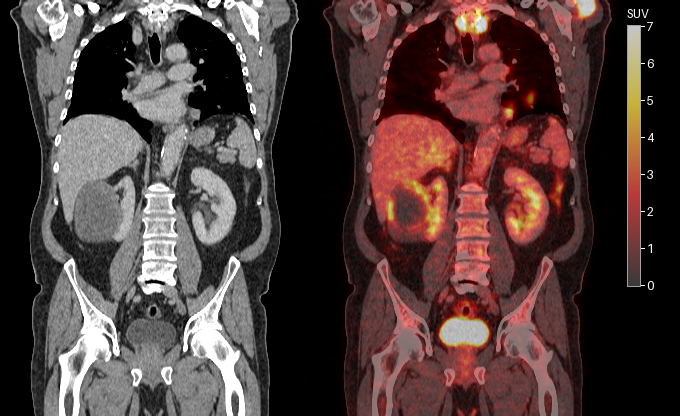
PET/CT with FDG, coronal view; left: CT; right: fused PET/CT.
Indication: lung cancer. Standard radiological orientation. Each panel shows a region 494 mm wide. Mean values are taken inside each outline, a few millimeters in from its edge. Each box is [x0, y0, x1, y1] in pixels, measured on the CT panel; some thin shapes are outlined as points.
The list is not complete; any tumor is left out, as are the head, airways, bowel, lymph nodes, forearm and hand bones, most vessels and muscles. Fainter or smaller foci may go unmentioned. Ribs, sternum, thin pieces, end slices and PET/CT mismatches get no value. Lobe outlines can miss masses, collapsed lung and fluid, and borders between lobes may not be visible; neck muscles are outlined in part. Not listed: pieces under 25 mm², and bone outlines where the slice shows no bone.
The plane lies in the middle of the trunk.
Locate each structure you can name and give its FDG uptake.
Outlined structures:
- Right adrenal: [127, 157, 137, 170]
- Bladder: [126, 319, 175, 346]; peak above the display maximum of SUV 7
- Left kidney: [191, 167, 235, 243]; mean SUV 3.2
- Right kidney: [75, 174, 135, 241]; mean SUV 2.8
- Liver: [58, 114, 141, 222]; mean SUV 2.6
- Lower lobe of the left lung: [194, 103, 252, 125]; mean SUV 0.3
- Lower lobe of the right lung: outline 71,103 97,105 98,107 110,107 111,109 125,109 130,105 135,109 135,113 139,118 150,122 151,126 147,129 150,140 145,140 135,127 124,119 118,119 108,113 81,113 70,117 63,123; mean SUV 0.7
- Middle lobe of the right lung: [71, 92, 128, 108]; mean SUV 0.4
- Upper lobe of the left lung: [178, 15, 246, 106]; mean SUV 0.6
- Upper lobe of the right lung: [71, 21, 135, 98]; mean SUV 0.6
- Pancreas: [217, 150, 234, 162]; mean SUV 2.1
- Spleen: [225, 118, 255, 168] and [205, 148, 210, 153]; mean SUV 2.3
- Stomach with its contents: [190, 127, 213, 145]; mean SUV 2.5
- Left atrium: [140, 90, 182, 121]; mean SUV 1.7
- Aorta: [162, 126, 187, 173] and [165, 45, 186, 61]; mean SUV 2.1
- Left iliac vein: [164, 287, 185, 314]; mean SUV 1.3
- Right iliac vein: [126, 287, 135, 301]
- Portal or splenic vein: [217, 146, 224, 151]
- Pulmonary artery: [131, 73, 163, 95] and [168, 64, 191, 80]; mean SUV 1.6
- Left gluteus medius: [231, 270, 250, 336]; mean SUV 0.6
- Right gluteus medius: [46, 272, 69, 351]; mean SUV 0.7
- Left gluteus minimus: [221, 289, 238, 340]; mean SUV 0.7
- Right gluteus minimus: [63, 290, 81, 346]; mean SUV 0.7
- Left psoas muscle: [176, 206, 198, 293]; mean SUV 0.8
- Left iliopsoas muscle: outline 224,268 226,268 226,276 221,288 201,308 190,312 188,298 197,296 209,285 216,285 222,276; mean SUV 0.7
- Right iliopsoas muscle: outline 138,204 141,206 139,212 141,222 140,244 135,271 128,283 128,288 117,298 114,310 108,316 101,312 85,295 80,286 80,279 83,279 85,283 88,283 94,289 99,290 105,298 113,297 111,282 113,262 119,245 131,228 133,215; mean SUV 0.9
- Left iliac bone and acetabulum: outline 231,255 238,260 238,267 224,289 216,313 216,321 220,324 220,329 217,329 216,333 213,331 201,331 193,338 191,336 187,341 187,348 183,351 185,326 192,315 208,304 209,300 222,288 227,276 228,260; mean SUV 1.4
- Left ischiopubic ramus: [162, 365, 171, 383]; mean SUV 1.7
- Right iliac bone and acetabulum: outline 70,259 74,262 74,273 81,291 96,309 99,309 101,313 111,320 114,326 118,349 117,355 113,353 112,343 108,340 107,344 99,336 85,336 82,333 82,326 84,325 82,305 64,267 65,262; mean SUV 1.4
- Right ischiopubic ramus: [131, 369, 140, 385]; mean SUV 1.6
- Sacrum: [145, 285, 163, 293]
- Left clavicle: [208, 0, 219, 6]
- Right clavicle: [88, 2, 98, 12]
- Left femur: [191, 328, 244, 415]; mean SUV 0.8
- Right femur: [59, 332, 108, 415]; mean SUV 0.8
- Left humerus: [249, 0, 261, 10]
- Right humerus: [37, 0, 64, 23]; mean SUV 0.5
- Left scapula: [224, 0, 258, 40]; mean SUV 1.3
- Right scapula: [49, 13, 67, 40] and [74, 4, 82, 16]; mean SUV 1.1
- Vertebrae (parts of 7 levels): [165, 0, 171, 3] and [148, 4, 166, 12] and [140, 11, 175, 31] and [148, 182, 168, 190] and [144, 195, 174, 213] and [143, 217, 175, 237] and [143, 240, 175, 259] and [136, 262, 149, 284] and [167, 262, 178, 284]; mean SUV 2.6 outside the focus
- Right ribs: [112, 13, 124, 23] and [93, 24, 103, 31] and [81, 39, 88, 44] and [74, 51, 79, 57] and [70, 62, 75, 70] and [67, 77, 72, 83] and [66, 90, 70, 98] and [60, 109, 66, 119] and [56, 135, 59, 145] and [54, 161, 57, 171]
- Left ribs: [175, 4, 200, 14] and [213, 21, 221, 25] and [227, 34, 233, 40] and [236, 43, 240, 51] and [239, 54, 244, 61] and [242, 67, 247, 76] and [245, 82, 251, 91] and [249, 103, 255, 113] and [253, 129, 259, 138] and [258, 157, 260, 166] and [258, 199, 260, 203]
On PET there is increased uptake at [196, 217, 210, 231], [211, 189, 226, 209] and [213, 214, 221, 220], in or next to the left kidney (highest among them: SUV up to 6.6 here). Increased uptake in or close to the right kidney lies at [74, 201, 79, 218], [97, 180, 114, 203] and [114, 208, 127, 233]; brightest of these: SUV up to 6.4 here.
A focus of increased uptake lies in the left arm or shoulder, at [261, 0, 282, 18]; peak above the display maximum of SUV 7. A focus of increased uptake lies at the edge of the spine, at [142, 9, 174, 33]; peak above the display maximum of SUV 7. Focal uptake in the chest, left of the midline, next to the lower lobe of the left lung, at [192, 107, 199, 117]: SUV up to 6.0 here. Focal uptake in the left lung field, in or next to the upper lobe of the left lung, at [214, 94, 219, 102]: SUV up to 4.7 here.
Further areas of uptake in the abdomen or pelvis: [244, 186, 246, 190]; SUV up to 4.2 here.